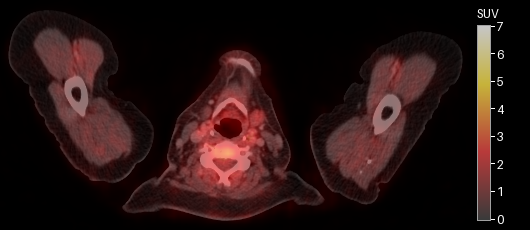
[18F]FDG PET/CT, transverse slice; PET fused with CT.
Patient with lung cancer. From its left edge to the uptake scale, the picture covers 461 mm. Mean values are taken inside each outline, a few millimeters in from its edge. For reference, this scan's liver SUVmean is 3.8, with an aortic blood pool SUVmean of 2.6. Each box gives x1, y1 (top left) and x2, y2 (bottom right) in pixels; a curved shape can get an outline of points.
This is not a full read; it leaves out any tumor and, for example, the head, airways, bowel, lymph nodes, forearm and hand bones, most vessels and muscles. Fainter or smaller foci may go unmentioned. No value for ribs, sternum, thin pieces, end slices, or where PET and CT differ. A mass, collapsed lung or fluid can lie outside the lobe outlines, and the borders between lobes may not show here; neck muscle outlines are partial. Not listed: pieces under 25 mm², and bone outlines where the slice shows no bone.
Level of the middle cervical spine.
Left humerus x1=372 y1=95 x2=399 y2=135: SUVmean 0.6. The right humerus is at x1=65 y1=77 x2=87 y2=116, SUVmean 0.6. Cervical vertebra at x1=200 y1=143 x2=250 y2=185.